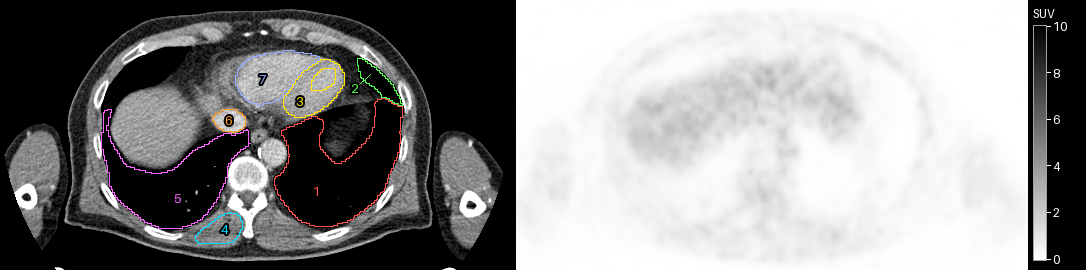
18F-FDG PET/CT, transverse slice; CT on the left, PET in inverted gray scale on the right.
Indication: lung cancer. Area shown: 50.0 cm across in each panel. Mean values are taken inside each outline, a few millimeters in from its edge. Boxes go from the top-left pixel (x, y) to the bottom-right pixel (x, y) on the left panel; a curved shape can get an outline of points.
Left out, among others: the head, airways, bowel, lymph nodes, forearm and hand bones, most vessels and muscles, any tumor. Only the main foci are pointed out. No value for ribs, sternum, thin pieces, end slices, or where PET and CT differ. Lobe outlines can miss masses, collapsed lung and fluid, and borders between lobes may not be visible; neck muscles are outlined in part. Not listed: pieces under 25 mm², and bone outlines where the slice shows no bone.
Lower chest and upper abdomen.
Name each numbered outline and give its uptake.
1: lower lobe of the left lung, mean SUV 0.2, well below the liver
2: upper lobe of the left lung
3: heart muscle, mean SUV 1.6, below the liver
4: right paraspinal muscles, mean SUV 0.7
5: lower lobe of the right lung, mean SUV 0.4, well below the liver
6: IVC, mean SUV 1.4, below the liver
7: right ventricle, mean SUV 1.6, below the liver
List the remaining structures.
Liver: (111, 89) to (222, 168); mean SUV 1.9
Middle lobe of the right lung: outline (171, 47) (183, 49) (183, 57) (173, 68) (154, 82) (124, 92) (111, 108) (103, 111) (101, 107) (107, 89) (124, 67) (140, 56); mean SUV 0.3, well below the liver
Spleen: (329, 143) to (339, 154)
Left ventricle: (312, 69) to (334, 89)
Aorta: (258, 138) to (287, 166); mean SUV 1.2, below the liver
Left paraspinal muscles: (254, 213) to (303, 245); mean SUV 0.8
Left humerus: (460, 190) to (484, 216); mean SUV 0.4
Right humerus: (15, 183) to (36, 209); mean SUV 0.5
Vertebrae (parts of two levels): (231, 158) to (262, 172) and (241, 186) to (253, 188) and (229, 193) to (242, 205) and (254, 193) to (265, 205) and outline (263, 204) (265, 205) (258, 209) (251, 218) (250, 225) (253, 234) (251, 237) (246, 237) (243, 234) (246, 228) (246, 220) (239, 211) (231, 206) (239, 206) (248, 212) (255, 206) (262, 206)
Right ribs: (124, 43) to (145, 60) and (95, 81) to (108, 106) and (94, 133) to (100, 155) and (101, 183) to (116, 206) and (144, 226) to (180, 239)
Left ribs: (361, 46) to (377, 63) and (398, 81) to (410, 108) and (400, 136) to (407, 158) and (377, 184) to (393, 209) and (315, 227) to (350, 240)